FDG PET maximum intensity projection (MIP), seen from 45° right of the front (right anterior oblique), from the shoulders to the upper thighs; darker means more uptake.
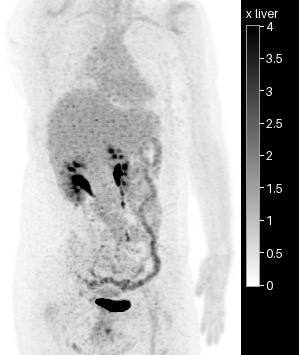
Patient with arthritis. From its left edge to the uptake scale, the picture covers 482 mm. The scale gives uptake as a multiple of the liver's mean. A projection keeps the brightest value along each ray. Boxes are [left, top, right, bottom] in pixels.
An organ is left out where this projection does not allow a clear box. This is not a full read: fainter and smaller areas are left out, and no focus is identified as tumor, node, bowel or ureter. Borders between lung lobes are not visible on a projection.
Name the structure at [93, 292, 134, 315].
Urinary bladder, peak above 4 times the liver's mean, the top of the scale.
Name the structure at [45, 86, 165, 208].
Liver, projected value about 1.3 x the liver's mean.
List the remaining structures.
Right kidney: [57, 151, 95, 209]; peak above 4 times the liver's mean, the top of the scale
Left kidney: [100, 135, 136, 195]; peak above 4 times the liver's mean, the top of the scale
Further areas of uptake project over the abdomen or pelvis at [144, 226, 161, 281], [99, 277, 126, 286], [132, 279, 144, 287], [120, 284, 135, 291], [104, 328, 112, 335] and [120, 200, 126, 209]; brightest of these: peak above 4 times the liver's mean, the top of the scale.